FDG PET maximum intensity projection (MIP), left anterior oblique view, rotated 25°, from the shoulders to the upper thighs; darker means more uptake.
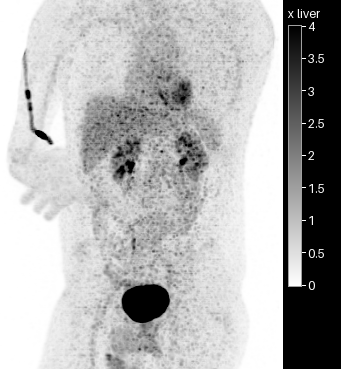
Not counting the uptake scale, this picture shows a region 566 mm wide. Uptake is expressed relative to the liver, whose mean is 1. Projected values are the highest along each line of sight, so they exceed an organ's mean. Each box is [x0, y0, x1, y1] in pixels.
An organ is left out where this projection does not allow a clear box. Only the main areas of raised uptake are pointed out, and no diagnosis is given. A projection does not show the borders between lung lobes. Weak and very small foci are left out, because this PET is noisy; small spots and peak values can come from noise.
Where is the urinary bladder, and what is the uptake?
At [120, 285, 171, 328]; peak over 4 x liver, where the scale ends.
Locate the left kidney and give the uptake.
At [168, 126, 210, 187]; peak over 4 x liver, where the scale ends.
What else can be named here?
Spleen: [170, 109, 222, 158]; projected value about 1.4 x the liver's mean
Liver: [78, 96, 202, 189]; projected value about 1.8 x the liver's mean
Right kidney: [107, 131, 145, 191]; peak over 4 x liver, where the scale ends
Heart: [120, 60, 192, 124]; peak over 4 x liver, where the scale ends
An area of increased uptake lies in or beside the right arm, covering [27, 101, 53, 144]; peak over 4 x liver, where the scale ends. A focus of increased uptake lies in or beside the right arm, at [24, 87, 32, 101]; peak over 4 x liver, where the scale ends. Tracer in an arm vein, in the injection line or on the skin can give uptake in or beside an arm.
Further areas of uptake project over the abdomen or pelvis at [124, 280, 164, 299]; peak over 4 x liver, where the scale ends.